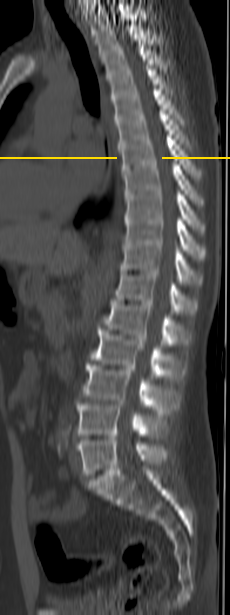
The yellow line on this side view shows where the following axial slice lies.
The line runs through the body of T7.
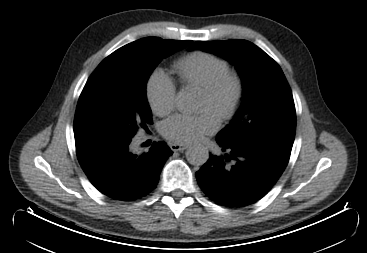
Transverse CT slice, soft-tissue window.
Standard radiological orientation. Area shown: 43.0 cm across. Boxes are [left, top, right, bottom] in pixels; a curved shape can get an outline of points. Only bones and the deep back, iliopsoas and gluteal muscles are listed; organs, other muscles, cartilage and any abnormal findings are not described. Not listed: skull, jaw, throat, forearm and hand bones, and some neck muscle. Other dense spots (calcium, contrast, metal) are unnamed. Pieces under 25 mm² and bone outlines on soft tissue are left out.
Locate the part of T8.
At [163, 196, 172, 201] and [181, 198, 191, 201].
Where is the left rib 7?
Outline 277,187 280,189 275,197 266,206 253,212 252,210 255,204.
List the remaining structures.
Sternum: [179, 29, 209, 40]
Right rib 7: [82, 180, 103, 203]
Left rib 5: [294, 93, 300, 114]
Left scapula: outline 322,158 330,160 329,166 321,170 295,192 284,196 296,189 303,182 306,182 314,174
Right rib 4: [106, 39, 125, 55]
Left rib 4: [259, 42, 279, 61]
Right scapula: outline 38,156 49,165 51,172 66,188 76,192 80,196 67,191 56,179 37,167 35,158
Right rib 5: [73, 75, 85, 97]
Right rib 8: [147, 198, 155, 203]
Right rib 6: [66, 127, 74, 156]
Right paraspinal muscles: [138, 205, 172, 226]
T7: [163, 161, 193, 192] and [162, 199, 192, 216]
Left paraspinal muscles: [181, 207, 218, 228]
Left rib 8: [198, 198, 223, 211]
Left rib 6: [289, 140, 300, 166]